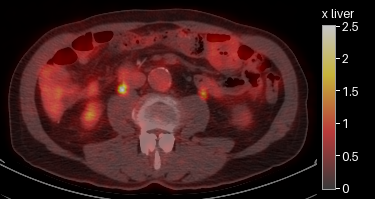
18F-FDG PET/CT, transverse slice; PET fused with CT.
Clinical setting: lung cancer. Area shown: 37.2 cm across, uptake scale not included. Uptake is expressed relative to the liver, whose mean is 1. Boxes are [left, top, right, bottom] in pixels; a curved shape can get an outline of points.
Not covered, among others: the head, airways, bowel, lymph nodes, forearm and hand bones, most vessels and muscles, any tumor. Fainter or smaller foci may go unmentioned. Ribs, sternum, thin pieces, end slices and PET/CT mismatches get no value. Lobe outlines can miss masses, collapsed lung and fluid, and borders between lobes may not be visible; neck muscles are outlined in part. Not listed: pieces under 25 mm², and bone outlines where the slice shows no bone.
The slice passes through the abdomen.
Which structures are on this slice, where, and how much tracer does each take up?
[{"structure": "left kidney", "location": "[232, 104, 250, 125]"}, {"structure": "right kidney", "location": "[81, 103, 102, 126]", "uptake": "about 1.2 x liver"}, {"structure": "liver", "location": "[40, 77, 62, 120]"}, {"structure": "aorta", "location": "[148, 67, 171, 91]", "uptake": "about 0.7 x liver"}, {"structure": "IVC", "location": "[123, 72, 145, 88]", "uptake": "about 0.7 x liver"}, {"structure": "left paraspinal muscles", "location": "[163, 144, 221, 179]", "uptake": "about 0.2 x liver"}, {"structure": "right paraspinal muscles", "location": "[90, 144, 151, 179]", "uptake": "about 0.2 x liver"}, {"structure": "left psoas muscle", "location": "[184, 96, 207, 134]", "uptake": "about 0.2 x liver"}, {"structure": "right psoas muscle", "location": "[107, 90, 136, 133]", "uptake": "about 0.4 x liver"}, {"structure": "vertebrae (parts of two levels)", "location": "outline 156,121 171,124 173,127 171,131 161,127 146,129 144,132 154,134 154,139 150,136 144,141 146,148 144,150 141,145 141,136 144,134 142,123 and [159, 133, 174, 150] and [146, 138, 154, 148] and [159, 139, 166, 148] and [156, 155, 158, 167]"}]
There is also increased uptake at [119, 86, 124, 91] (peak above the display maximum of 2.5 x liver), outside the named organs.